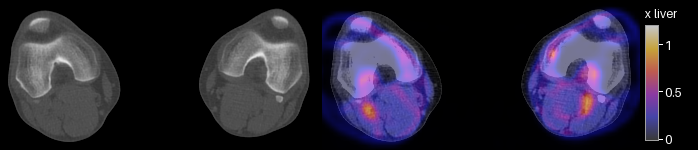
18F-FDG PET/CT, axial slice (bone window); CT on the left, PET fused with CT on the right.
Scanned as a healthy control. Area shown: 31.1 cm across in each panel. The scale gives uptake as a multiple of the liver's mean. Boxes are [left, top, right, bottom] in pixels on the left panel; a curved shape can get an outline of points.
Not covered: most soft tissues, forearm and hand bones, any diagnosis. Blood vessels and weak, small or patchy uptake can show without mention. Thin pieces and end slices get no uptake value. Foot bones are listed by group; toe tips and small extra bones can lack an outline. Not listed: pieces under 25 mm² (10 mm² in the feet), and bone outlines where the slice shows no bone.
Level of the knees.
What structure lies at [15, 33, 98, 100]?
Right femur, mean uptake 0.2 times the liver's.
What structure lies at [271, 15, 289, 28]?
Left patella.
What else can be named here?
Left femur: [219, 31, 302, 99]; mean uptake 0.2 times the liver's
Right patella: [27, 17, 50, 32]